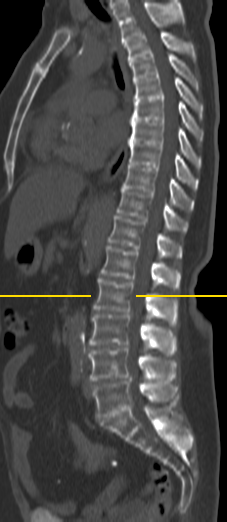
The yellow line on this side view shows where the following axial slice lies.
The slice is at L2.
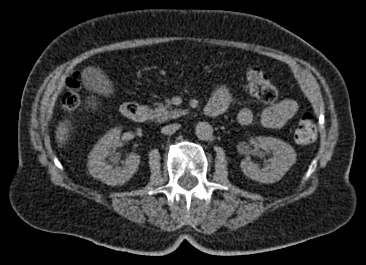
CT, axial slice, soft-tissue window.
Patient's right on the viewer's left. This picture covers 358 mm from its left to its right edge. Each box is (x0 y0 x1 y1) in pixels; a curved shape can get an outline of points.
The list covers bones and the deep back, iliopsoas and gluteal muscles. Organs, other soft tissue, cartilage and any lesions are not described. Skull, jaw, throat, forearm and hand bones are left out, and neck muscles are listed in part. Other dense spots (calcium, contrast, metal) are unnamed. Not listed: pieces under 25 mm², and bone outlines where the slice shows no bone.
[{"structure": "part of L1", "location": "(196 192 201 197)"}, {"structure": "L2 vertebra", "location": "outline 183,141 201,147 206,157 204,176 207,182 227,187 213,189 209,200 205,199 201,189 196,189 190,193 189,206 184,192 174,192 172,200 168,200 162,191 148,192 170,182 168,153 171,146"}, {"structure": "left 10th rib", "location": "(320 115 323 122)"}, {"structure": "left 11th rib", "location": "(307 160 316 176)"}, {"structure": "right 11th rib", "location": "(54 158 61 166)"}, {"structure": "left deep back muscles", "location": "(193 192 256 231)"}, {"structure": "right deep back muscles", "location": "(116 197 184 228)"}, {"structure": "left psoas", "location": "(214 149 227 180)"}, {"structure": "right psoas", "location": "(148 150 161 183)"}]